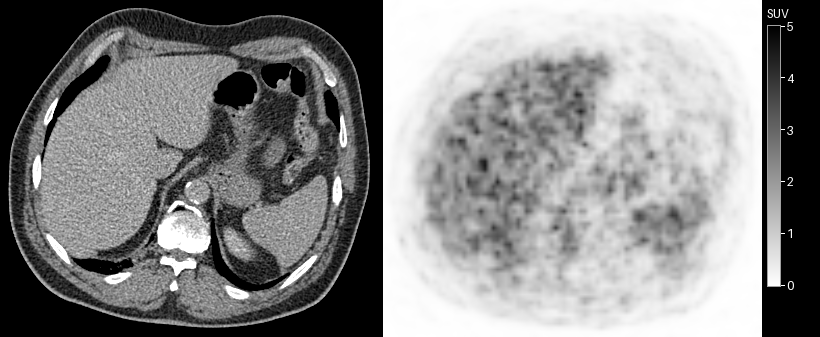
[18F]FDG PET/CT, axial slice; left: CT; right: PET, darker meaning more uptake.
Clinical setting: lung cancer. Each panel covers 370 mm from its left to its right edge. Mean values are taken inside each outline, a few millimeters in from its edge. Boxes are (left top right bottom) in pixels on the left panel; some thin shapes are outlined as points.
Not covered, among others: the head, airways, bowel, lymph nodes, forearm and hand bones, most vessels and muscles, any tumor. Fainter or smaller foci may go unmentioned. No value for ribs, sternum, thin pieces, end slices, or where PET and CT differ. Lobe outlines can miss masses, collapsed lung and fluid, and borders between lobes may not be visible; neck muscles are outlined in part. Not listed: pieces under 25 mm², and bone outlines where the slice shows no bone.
Level of the lung bases and upper abdomen.
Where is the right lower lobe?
At (53 102 68 116) and (77 260 93 270) and (46 120 54 141).
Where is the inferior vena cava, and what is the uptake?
At (152 154 177 177); SUVmean about 1.8.
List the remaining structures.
Left upper lobe: (324 91 337 117)
Left lower lobe: outline 212,225 220,258 238,279 258,286 280,279 279,281 268,287 244,288 221,274 215,265 and (332 117 339 128)
Aorta: (184 178 209 204); SUVmean about 1.8
Right middle lobe: outline 103,57 108,60 99,76 81,88 68,102 60,102 66,89
Spleen: (241 175 326 265); SUVmean about 2.1
Stomach: (209 69 262 207); SUVmean about 1.2
Vertebrae (parts of two levels): (169 202 182 210) and (158 217 209 253) and (160 257 194 273) and (170 282 176 290)
Liver: (41 55 239 258); SUVmean about 2.3
Left ribs: (340 115 345 147) and (334 178 340 205) and (280 257 314 288) and (226 286 246 298)
Left deep back muscles: (180 271 233 313); SUVmean about 0.8
Right deep back muscles: (107 268 170 302); SUVmean about 1.0
Left kidney: (224 229 249 259)
Right ribs: (44 100 56 124) and (33 157 40 188) and (47 235 69 264) and (106 272 129 282)